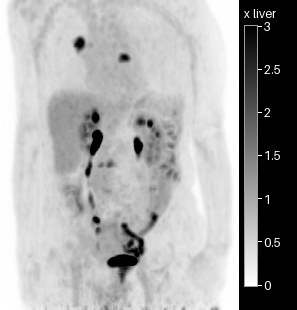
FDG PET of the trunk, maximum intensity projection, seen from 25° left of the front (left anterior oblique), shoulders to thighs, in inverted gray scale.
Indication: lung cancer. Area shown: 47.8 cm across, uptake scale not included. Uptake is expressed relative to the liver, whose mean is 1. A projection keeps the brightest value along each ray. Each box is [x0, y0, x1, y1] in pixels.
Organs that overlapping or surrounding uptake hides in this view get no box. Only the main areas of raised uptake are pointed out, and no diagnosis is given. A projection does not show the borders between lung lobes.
The liver is at [44, 89, 128, 193], projected value about 1.1 x the liver's mean. Spleen, [137, 94, 184, 123], projected value about 0.8 x the liver's mean. Right kidney [76, 102, 104, 155]: peak above 3 times the liver's mean, the top of the scale. Left kidney, [129, 112, 170, 170], peak above 3 times the liver's mean, the top of the scale. The urinary bladder is at [97, 252, 140, 283], peak above 3 times the liver's mean, the top of the scale.
A focus of increased uptake lies over the right iliopsoas, at [85, 162, 92, 178]; peak above 3 times the liver's mean, the top of the scale. Focal uptake in the right lung field, in or next to the right upper lobe, at [73, 37, 85, 52]: peak above 3 times the liver's mean, the top of the scale. A focus of increased uptake lies over the spine, at [119, 54, 131, 60]; peak above 3 times the liver's mean, the top of the scale.
Further increased uptake at [148, 212, 158, 228], [91, 217, 100, 223] and [95, 227, 100, 233] (brightest of these: peak above 3 times the liver's mean, the top of the scale) lies outside the named organs, though on this projection it may overlap them. There is also increased uptake at [120, 222, 144, 255] on this projection (peak above 3 times the liver's mean, the top of the scale).